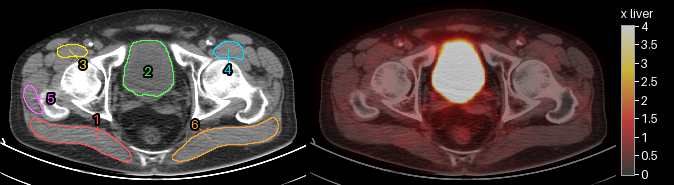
PET/CT with FDG, transverse slice; CT on the left, PET fused with CT on the right.
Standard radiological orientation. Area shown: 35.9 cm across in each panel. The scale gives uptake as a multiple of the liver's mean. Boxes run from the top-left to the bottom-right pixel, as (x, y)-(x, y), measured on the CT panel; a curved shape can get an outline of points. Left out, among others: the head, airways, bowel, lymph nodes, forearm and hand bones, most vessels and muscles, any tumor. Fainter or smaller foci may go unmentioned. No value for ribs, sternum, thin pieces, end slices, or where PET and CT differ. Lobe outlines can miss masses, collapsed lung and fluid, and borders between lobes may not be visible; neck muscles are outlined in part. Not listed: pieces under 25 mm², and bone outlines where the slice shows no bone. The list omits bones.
Pelvic level.
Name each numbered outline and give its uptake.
1: right gluteus maximus, mean uptake 0.5 times the liver's
2: urinary bladder, peak above 4 times the liver's mean, the top of the scale
3: right iliopsoas, mean uptake 0.6 times the liver's
4: left iliopsoas, mean uptake 0.4 times the liver's
5: right gluteus medius, mean uptake 0.5 times the liver's
6: left gluteus maximus, mean uptake 0.3 times the liver's
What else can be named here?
Left femoral artery: (206, 37)-(214, 44)
Right femoral artery: (84, 40)-(91, 46)
Left femoral vein: (198, 40)-(206, 49)
Right femoral vein: (93, 41)-(102, 49)